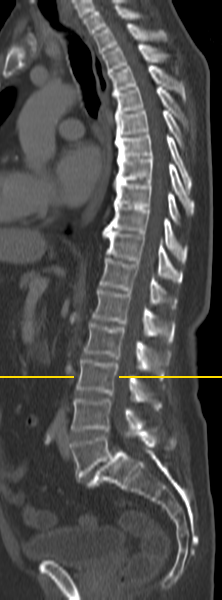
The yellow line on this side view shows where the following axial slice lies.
Level: L3.
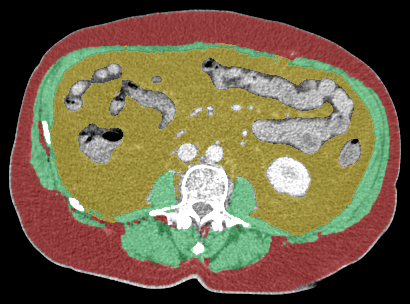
CT, axial slice, soft-tissue window, with three tissues tinted.
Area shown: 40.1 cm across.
Body composition at L3:
Yellow: visceral fat, 298 cm²
Red: subcutaneous fat, 254 cm²
Green: skeletal muscle, 148 cm²